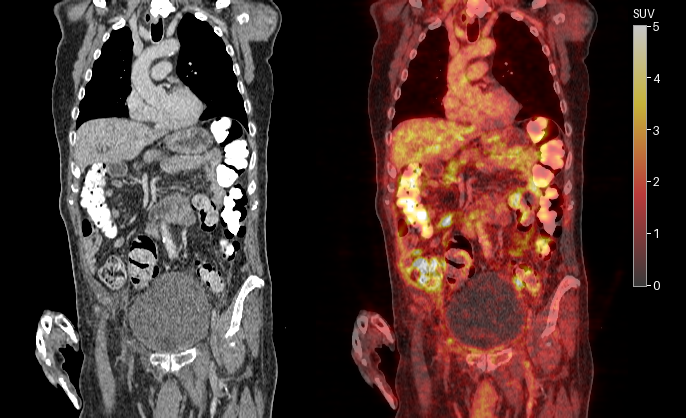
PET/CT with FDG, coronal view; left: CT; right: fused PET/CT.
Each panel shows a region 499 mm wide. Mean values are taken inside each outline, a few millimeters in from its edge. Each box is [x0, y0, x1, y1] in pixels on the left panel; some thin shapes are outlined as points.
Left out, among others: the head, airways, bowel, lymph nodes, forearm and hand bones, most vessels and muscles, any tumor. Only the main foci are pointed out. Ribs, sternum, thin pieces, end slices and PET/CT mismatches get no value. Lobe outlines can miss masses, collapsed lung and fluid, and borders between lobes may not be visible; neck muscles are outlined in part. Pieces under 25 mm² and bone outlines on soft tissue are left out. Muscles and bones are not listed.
The plane lies in the front part of the trunk.
| Structure | Location | Uptake |
|---|---|---|
| liver | [74, 118, 164, 170] | SUVmean 2.8 |
| left lower lobe | [226, 111, 246, 128] | - |
| right middle lobe | [77, 86, 129, 126] | SUVmean 0.5, well below the liver |
| left upper lobe | [177, 15, 243, 119] | SUVmean 0.6, well below the liver |
| right upper lobe | [87, 28, 132, 87] | SUVmean 0.5, well below the liver |
| pancreas | [146, 150, 166, 162] and [134, 163, 142, 173] | SUVmean 2.0, below the liver |
| stomach | [165, 127, 212, 153] | SUVmean 2.1, below the liver |
| myocardium | outline 178,86 189,88 199,97 203,105 203,111 198,121 195,125 187,128 171,128 158,110 166,112 168,117 177,124 189,122 194,117 197,107 192,97 181,91 171,93 | SUVmean 1.3, below the liver |
| right atrium | [124, 88, 152, 121] | SUVmean 2.2, below the liver |
| left ventricle | [158, 92, 196, 123] | SUVmean 2.1, below the liver |
| right ventricle | [146, 109, 168, 128] | SUVmean 2.1, below the liver |
| aorta | [131, 39, 178, 104] and [159, 223, 175, 254] | SUVmean 2.5, similar to the liver |
| left iliac artery | [212, 309, 215, 316] | - |
| left iliac vein | [188, 294, 199, 303] | - |
| left external iliac vein | [211, 317, 215, 327] | - |
| pulmonary artery | [150, 62, 170, 80] | SUVmean 2.4, similar to the liver |
There is also increased uptake at [97, 259, 120, 284], [83, 199, 110, 220], [125, 216, 134, 226] and [197, 193, 202, 205] (highest among them: peak above SUV 5, the top of the scale), outside the named organs. Uptake is also increased at [93, 178, 98, 186] and [199, 279, 205, 286] (highest among them: peak above SUV 5, the top of the scale).